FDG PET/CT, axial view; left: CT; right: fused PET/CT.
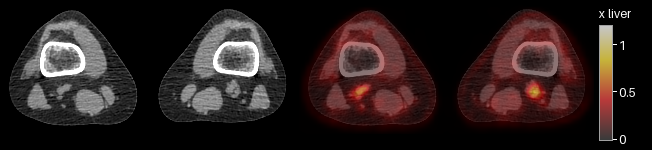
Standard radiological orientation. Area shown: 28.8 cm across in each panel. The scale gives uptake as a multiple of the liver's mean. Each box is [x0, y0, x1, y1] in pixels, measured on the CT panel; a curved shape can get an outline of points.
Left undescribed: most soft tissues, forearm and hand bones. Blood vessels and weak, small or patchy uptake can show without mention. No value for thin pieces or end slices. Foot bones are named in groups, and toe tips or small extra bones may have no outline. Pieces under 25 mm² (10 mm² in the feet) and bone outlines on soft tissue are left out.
Thigh level.
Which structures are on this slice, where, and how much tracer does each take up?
| Structure | Location | Uptake |
|---|---|---|
| left femur | [213, 41, 259, 76] | mean uptake 0.1 times the liver's |
| right femur | [40, 41, 85, 76] | mean uptake 0.1 times the liver's |